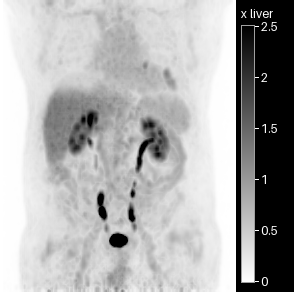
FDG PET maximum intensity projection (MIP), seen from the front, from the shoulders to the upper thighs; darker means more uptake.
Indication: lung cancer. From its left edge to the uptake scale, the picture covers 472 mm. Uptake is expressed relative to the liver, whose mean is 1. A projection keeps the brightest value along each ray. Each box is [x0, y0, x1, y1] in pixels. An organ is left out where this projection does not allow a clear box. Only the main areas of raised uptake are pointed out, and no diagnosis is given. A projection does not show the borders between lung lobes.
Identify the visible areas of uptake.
Liver [40, 85, 135, 172]: projected value about 1.1 x the liver's mean. Spleen [140, 92, 189, 142]: projected value about 0.7 x the liver's mean. Right kidney [62, 106, 100, 160]: peak above 2.5 times the liver's mean, the top of the scale. The left kidney is at [135, 111, 170, 165], peak above 2.5 times the liver's mean, the top of the scale. Urinary bladder, [105, 231, 133, 250], peak above 2.5 times the liver's mean, the top of the scale.
Further areas of uptake project over the abdomen or pelvis at [96, 191, 107, 220] and [128, 206, 135, 222]; brightest of these: peak above 2.5 times the liver's mean, the top of the scale.